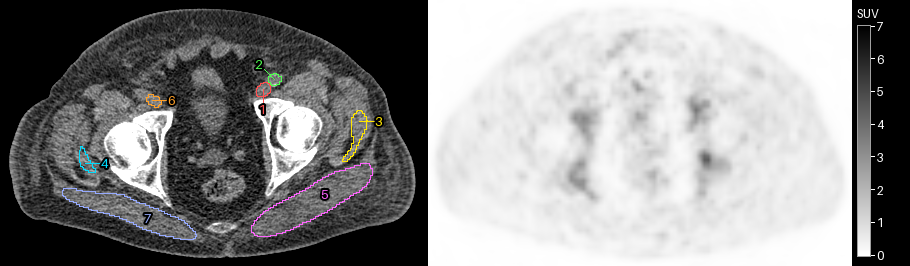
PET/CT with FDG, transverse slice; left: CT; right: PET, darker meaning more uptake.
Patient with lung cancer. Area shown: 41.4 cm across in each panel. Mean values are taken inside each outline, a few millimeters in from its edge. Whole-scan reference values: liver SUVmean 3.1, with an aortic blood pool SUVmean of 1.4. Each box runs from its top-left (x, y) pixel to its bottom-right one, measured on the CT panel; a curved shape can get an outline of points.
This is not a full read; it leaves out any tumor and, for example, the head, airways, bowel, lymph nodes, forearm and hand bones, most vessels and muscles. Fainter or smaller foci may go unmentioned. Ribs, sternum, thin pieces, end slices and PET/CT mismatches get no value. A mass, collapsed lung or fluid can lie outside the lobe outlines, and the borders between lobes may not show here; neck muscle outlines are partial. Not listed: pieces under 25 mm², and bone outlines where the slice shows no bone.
The slice passes through the pelvis.
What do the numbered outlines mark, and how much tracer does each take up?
1: left external iliac or femoral vein
2: left external iliac or femoral artery
3: left gluteus medius
4: right gluteus minimus
5: left gluteus maximus, SUVmean 0.6
6: right external iliac or femoral vein
7: right gluteus maximus, SUVmean 0.6
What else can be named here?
Right external iliac or femoral artery: (136, 88) to (147, 99)
Right gluteus medius: (46, 131) to (85, 184); SUVmean 0.5
Left gluteus minimus: (331, 102) to (344, 142)
Left iliopsoas: (279, 71) to (322, 99); SUVmean 0.6
Right iliopsoas: (96, 91) to (135, 115); SUVmean 0.6
Left hip bone around the acetabulum: outline (259, 99) (290, 102) (289, 109) (279, 121) (278, 118) (273, 120) (273, 130) (277, 130) (278, 123) (283, 142) (296, 148) (315, 148) (310, 161) (270, 193) (266, 188) (273, 172) (273, 160) (266, 142) (265, 125) (254, 109) (253, 102); SUVmean 2.0
Right hip bone around the acetabulum: (116, 110) to (172, 198); SUVmean 2.0
Coccyx or lowest sacrum: (210, 222) to (233, 232)
Left femur: (276, 105) to (321, 152); SUVmean 0.6
Right femur: (104, 121) to (151, 169); SUVmean 0.5